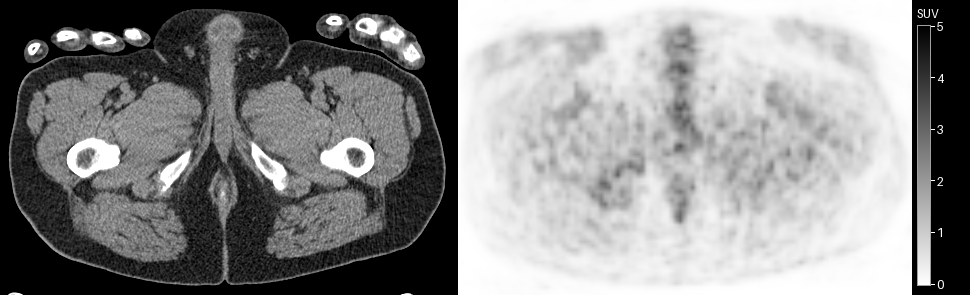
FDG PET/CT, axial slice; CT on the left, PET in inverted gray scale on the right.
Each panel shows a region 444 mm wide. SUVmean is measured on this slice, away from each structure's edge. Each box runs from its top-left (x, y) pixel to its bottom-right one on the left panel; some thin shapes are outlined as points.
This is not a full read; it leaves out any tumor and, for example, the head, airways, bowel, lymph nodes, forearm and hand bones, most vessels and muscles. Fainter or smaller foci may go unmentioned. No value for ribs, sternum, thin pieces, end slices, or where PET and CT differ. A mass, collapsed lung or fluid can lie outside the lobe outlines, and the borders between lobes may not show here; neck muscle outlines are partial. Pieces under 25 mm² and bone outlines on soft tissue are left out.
Pelvis.
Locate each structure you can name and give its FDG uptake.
On this slice:
- Left gluteus maximus: (273, 191) to (378, 254); SUVmean 0.7
- Right gluteus maximus: (73, 195) to (181, 258); SUVmean 0.8
- Left inferior pubic (ischiopubic) ramus and ischium: (250, 142) to (285, 189); SUVmean 1.6
- Right inferior pubic (ischiopubic) ramus and ischium: (159, 150) to (189, 190); SUVmean 1.7
- Left femur: (320, 137) to (374, 176); SUVmean 1.4
- Right femur: (67, 138) to (118, 177); SUVmean 1.1